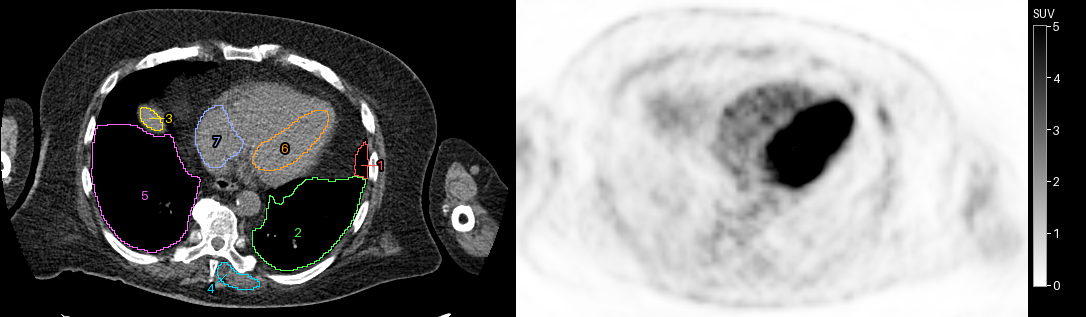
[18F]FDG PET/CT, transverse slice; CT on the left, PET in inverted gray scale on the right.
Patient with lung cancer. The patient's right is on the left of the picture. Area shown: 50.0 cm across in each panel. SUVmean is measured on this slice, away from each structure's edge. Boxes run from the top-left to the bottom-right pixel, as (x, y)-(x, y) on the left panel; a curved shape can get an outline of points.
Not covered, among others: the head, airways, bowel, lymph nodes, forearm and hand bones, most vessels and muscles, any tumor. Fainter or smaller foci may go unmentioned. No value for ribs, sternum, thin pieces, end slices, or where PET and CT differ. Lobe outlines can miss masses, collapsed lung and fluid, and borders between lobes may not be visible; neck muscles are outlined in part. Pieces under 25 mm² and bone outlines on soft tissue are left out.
Lower chest and upper abdomen.
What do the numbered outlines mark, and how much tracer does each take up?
1: left upper lobe
2: left lower lobe, SUVmean 0.6
3: liver
4: left deep back muscles, SUVmean 0.8
5: right lower lobe, SUVmean 0.6
6: left ventricle, above SUV 5, the top of the scale
7: right atrium, SUVmean 2.3
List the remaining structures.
Right middle lobe: outline (171, 62) (213, 62) (214, 66) (197, 72) (188, 67) (180, 70) (159, 93) (136, 105) (137, 124) (97, 124) (106, 97) (124, 77); SUVmean 0.6
Myocardium: outline (311, 101) (325, 102) (336, 114) (336, 129) (330, 143) (307, 172) (283, 183) (264, 181) (257, 168) (274, 171) (296, 162) (311, 149) (328, 126) (328, 111) (314, 109) (298, 116) (280, 132) (261, 141) (251, 160) (246, 152) (248, 137) (280, 114); above SUV 5, the top of the scale
Right ventricle: (223, 84)-(311, 140); SUVmean 2.9
Aorta: (237, 191)-(260, 215); SUVmean 1.8
Inferior vena cava: (203, 162)-(227, 172)
Right deep back muscles: (161, 259)-(207, 278); SUVmean 0.8
Left humerus: (452, 205)-(474, 231); SUVmean 0.8
Right humerus: (1, 153)-(10, 175)
Sternum: (223, 46)-(262, 60)
Vertebrae (parts of two levels): (181, 199)-(248, 272) and (211, 259)-(217, 273); SUVmean 1.3
Right ribs: (137, 53)-(165, 69) and (101, 73)-(117, 93) and (84, 117)-(94, 143) and (83, 168)-(91, 196) and outline (104, 231) (111, 234) (127, 250) (162, 260) (150, 263) (129, 260) (112, 246) and (190, 231)-(200, 241) and (172, 246)-(189, 259)
Left ribs: (328, 72)-(342, 89) and (361, 104)-(374, 132) and (369, 153)-(377, 180) and (352, 202)-(367, 233) and (236, 238)-(242, 247) and (245, 255)-(255, 269) and outline (331, 258) (327, 266) (300, 283) (281, 283) (268, 277) (268, 274) (269, 276) (294, 276) (311, 270)